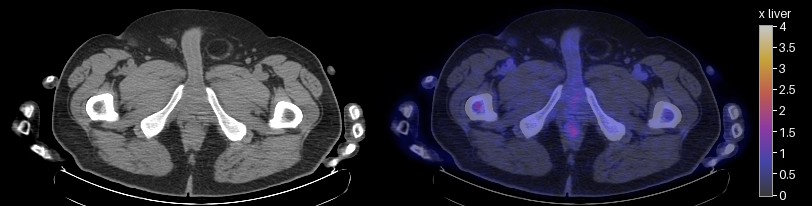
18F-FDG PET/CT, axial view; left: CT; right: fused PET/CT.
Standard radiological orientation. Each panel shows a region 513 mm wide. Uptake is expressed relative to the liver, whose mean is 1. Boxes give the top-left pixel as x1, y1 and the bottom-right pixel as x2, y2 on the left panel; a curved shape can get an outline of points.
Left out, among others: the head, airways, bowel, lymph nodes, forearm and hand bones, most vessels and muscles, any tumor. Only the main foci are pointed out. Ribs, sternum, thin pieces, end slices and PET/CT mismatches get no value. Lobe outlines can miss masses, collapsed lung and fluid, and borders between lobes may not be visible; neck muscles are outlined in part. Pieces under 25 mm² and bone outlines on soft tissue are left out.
Pelvis.
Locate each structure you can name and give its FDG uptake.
Anatomy and uptake:
- Left gluteus maximus: x1=216 y1=136 x2=300 y2=181; about 0.2 x liver
- Right gluteus maximus: x1=90 y1=131 x2=170 y2=174; about 0.3 x liver
- Left ischiopubic ramus and ischium: outline 206,88 213,92 218,104 228,116 244,125 245,133 240,139 232,140 225,134 207,98; about 0.7 x liver
- Right ischiopubic ramus and ischium: outline 179,86 182,86 182,93 166,116 162,127 156,134 147,137 141,127 142,120 162,110; about 0.7 x liver
- Left femur: x1=269 y1=101 x2=302 y2=128; about 0.6 x liver
- Right femur: x1=86 y1=93 x2=118 y2=121; about 0.7 x liver